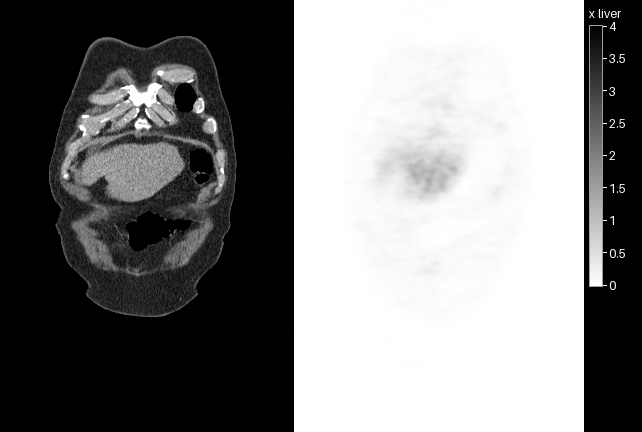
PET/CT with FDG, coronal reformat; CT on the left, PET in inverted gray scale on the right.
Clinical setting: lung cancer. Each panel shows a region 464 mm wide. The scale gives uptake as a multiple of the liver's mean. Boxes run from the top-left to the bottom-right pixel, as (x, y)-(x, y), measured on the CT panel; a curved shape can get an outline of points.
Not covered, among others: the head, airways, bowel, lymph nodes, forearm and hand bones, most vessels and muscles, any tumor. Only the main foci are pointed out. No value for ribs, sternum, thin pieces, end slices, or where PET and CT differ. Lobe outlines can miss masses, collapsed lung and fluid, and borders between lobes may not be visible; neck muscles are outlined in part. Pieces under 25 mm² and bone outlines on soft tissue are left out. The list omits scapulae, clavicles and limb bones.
The plane lies in the front part of the trunk.
[{"structure": "liver", "location": "(81, 142)-(183, 201)", "uptake": "mean uptake on this slice 0.7 times the whole liver's mean"}, {"structure": "left upper lobe", "location": "(176, 84)-(194, 108)"}, {"structure": "sternum", "location": "(131, 82)-(156, 108)"}, {"structure": "left ribs", "location": "(192, 98)-(203, 111) and (205, 118)-(215, 132)"}]